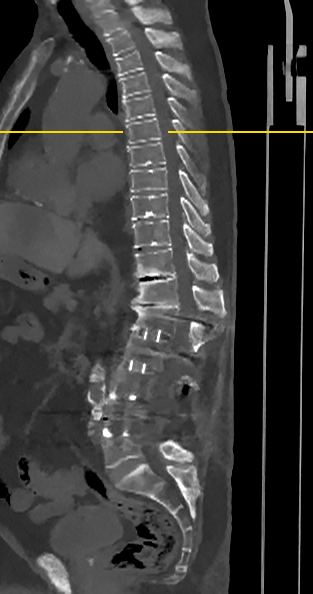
The yellow line on this side view shows where the following axial slice lies.
Level: T6.
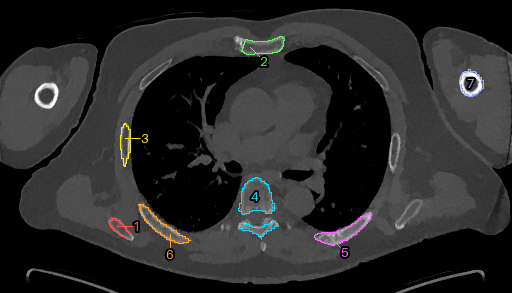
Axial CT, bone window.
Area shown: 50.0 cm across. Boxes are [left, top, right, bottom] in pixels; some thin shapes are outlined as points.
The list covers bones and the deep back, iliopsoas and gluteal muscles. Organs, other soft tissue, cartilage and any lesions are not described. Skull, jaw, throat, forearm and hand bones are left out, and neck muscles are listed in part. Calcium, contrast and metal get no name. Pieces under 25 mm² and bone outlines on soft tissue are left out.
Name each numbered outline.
1: right scapula
2: sternum
3: right 5th rib
4: T6 vertebra
5: left 6th rib
6: right 6th rib
7: left humerus
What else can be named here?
Part of T5: [261, 244, 266, 251]
Left 4th rib: [355, 56, 388, 91]
Left 5th rib: [389, 133, 399, 172]
Right 4th rib: [140, 59, 171, 89]
Right humerus: [34, 82, 57, 108]
Left scapula: [396, 200, 421, 228]
Left deep back muscles: [268, 230, 310, 254]
Right deep back muscles: [208, 232, 257, 252]